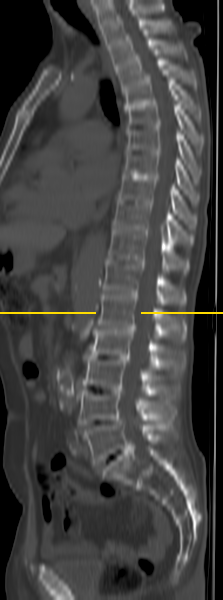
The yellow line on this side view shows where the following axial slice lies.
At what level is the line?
Level: L1.
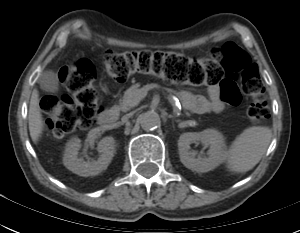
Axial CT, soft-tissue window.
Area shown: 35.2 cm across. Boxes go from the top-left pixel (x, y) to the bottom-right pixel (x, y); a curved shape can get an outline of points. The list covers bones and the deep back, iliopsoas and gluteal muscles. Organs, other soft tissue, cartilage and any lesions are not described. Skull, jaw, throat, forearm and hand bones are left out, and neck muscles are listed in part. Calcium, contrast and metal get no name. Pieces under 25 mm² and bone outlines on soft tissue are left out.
L1 at (115, 134) to (179, 192). The left rib 8 is at (264, 71) to (271, 84). The left rib 9 is at (273, 101) to (277, 113). Left rib 10: (267, 140) to (275, 154). The left rib 11 is at (233, 178) to (249, 187). The left rib 12 is at (190, 186) to (202, 192). Right rib 8 at (29, 68) to (38, 84). The right rib 9 is at (22, 103) to (26, 117). Right rib 10: (26, 141) to (34, 156). The right rib 11 is at (50, 178) to (64, 187). Right rib 12 at (88, 190) to (103, 196). Left paraspinal muscles at (154, 184) to (211, 208). The right paraspinal muscles are at (93, 188) to (144, 209).